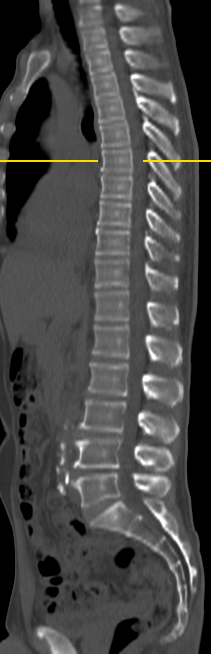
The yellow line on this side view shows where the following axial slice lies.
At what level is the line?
The line runs through the body of T7.
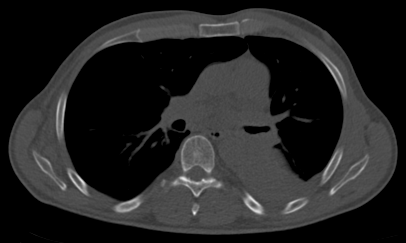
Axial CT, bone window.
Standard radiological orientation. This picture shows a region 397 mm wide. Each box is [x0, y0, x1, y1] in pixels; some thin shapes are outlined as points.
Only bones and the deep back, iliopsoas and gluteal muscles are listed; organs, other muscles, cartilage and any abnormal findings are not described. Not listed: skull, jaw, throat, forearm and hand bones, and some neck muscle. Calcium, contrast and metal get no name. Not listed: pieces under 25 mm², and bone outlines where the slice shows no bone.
| Structure | Location |
|---|---|
| part of T6 | [192, 204, 199, 214] |
| T7 | [181, 136, 214, 174] and [163, 176, 222, 195] |
| left rib 4 | outline 312,47 323,54 337,68 347,97 343,97 331,71 |
| left rib 5 | [320, 150, 342, 184] |
| left rib 6 | [281, 198, 307, 214] |
| left rib 7 | [241, 191, 262, 214] |
| right rib 4 | [98, 30, 142, 49] |
| right rib 5 | [57, 94, 65, 140] |
| right rib 6 | [67, 168, 89, 195] |
| right rib 7 | [115, 196, 142, 212] |
| sternum | [198, 21, 240, 36] |
| left scapula | outline 365,156 368,157 367,162 360,173 329,194 351,166 |
| right scapula | outline 34,152 50,163 55,175 65,184 65,189 62,189 40,168 35,160 |
| left paraspinal muscles | [201, 190, 242, 220] |
| right paraspinal muscles | [151, 188, 191, 218] |